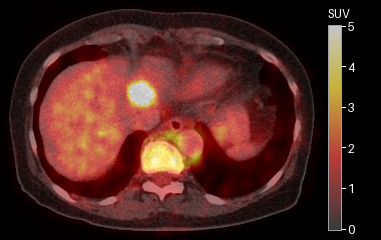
PET/CT with FDG, transverse slice; PET fused with CT.
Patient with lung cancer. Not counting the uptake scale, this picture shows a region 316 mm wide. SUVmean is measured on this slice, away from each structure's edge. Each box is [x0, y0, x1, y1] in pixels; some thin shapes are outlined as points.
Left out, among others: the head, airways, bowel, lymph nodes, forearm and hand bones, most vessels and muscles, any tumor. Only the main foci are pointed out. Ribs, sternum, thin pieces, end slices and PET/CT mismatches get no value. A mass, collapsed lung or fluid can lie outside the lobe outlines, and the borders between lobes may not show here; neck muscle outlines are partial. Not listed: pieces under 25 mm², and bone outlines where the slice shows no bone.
Level of the lung bases and upper abdomen.
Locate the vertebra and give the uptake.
At [142, 141, 182, 172] and [143, 184, 182, 198]; SUVmean 3.6.
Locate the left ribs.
At [260, 51, 276, 61] and [288, 79, 296, 93] and [294, 119, 299, 138] and [265, 170, 282, 189] and [205, 194, 224, 203].
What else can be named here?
Stomach: [214, 130, 221, 137]
Right middle lobe: [49, 45, 104, 69]
Right deep back muscles: [108, 194, 156, 217]; SUVmean 0.8
Aorta: [177, 128, 202, 157]; SUVmean 2.0, similar to the liver
Right lower lobe: outline 49,68 59,70 48,81 37,102 36,130 42,158 60,178 75,184 105,178 119,163 123,145 129,136 144,131 136,153 136,170 118,192 102,197 80,195 55,183 46,172 35,140 34,113 38,93; SUVmean 0.9, below the liver
Liver: [38, 56, 178, 178] and [202, 104, 248, 140]; SUVmean 2.0
Left lower lobe: outline 268,64 281,73 290,91 293,129 287,157 256,189 238,195 209,192 191,170 201,164 205,147 212,143 229,161 245,164 261,156 276,137 280,96 274,85 263,77 263,68; SUVmean 0.6, well below the liver
Right ribs: [45, 53, 59, 64] and [31, 87, 36, 101] and [29, 128, 34, 150] and [52, 184, 73, 201] and [100, 198, 114, 204]
Spleen: [226, 142, 259, 160]
Left deep back muscles: [166, 194, 216, 215]; SUVmean 0.5
Inferior vena cava: [126, 110, 159, 129]; SUVmean 1.6, below the liver
Right ventricle: [186, 65, 227, 92]; SUVmean 1.1, below the liver
There is increased uptake at [129, 82, 153, 105] (peak above SUV 5, the top of the scale).